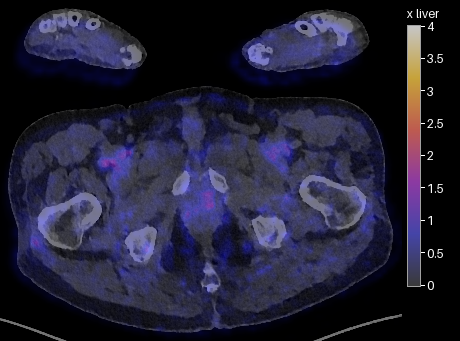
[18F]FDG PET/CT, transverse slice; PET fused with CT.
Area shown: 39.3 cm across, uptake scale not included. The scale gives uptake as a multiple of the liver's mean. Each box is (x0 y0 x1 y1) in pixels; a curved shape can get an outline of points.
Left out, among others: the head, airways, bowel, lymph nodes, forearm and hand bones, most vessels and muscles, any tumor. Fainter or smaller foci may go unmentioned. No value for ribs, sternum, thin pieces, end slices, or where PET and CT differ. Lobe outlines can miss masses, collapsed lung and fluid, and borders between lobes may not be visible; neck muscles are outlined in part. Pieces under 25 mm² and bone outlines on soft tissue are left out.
Pelvic level.
Structures:
Left gluteus maximus: (237 228 368 308); mean uptake 0.3 times the liver's
Right gluteus maximus: (40 249 196 315); mean uptake 0.2 times the liver's
Left iliopsoas: (297 159 318 174); mean uptake 0.2 times the liver's
Right iliopsoas: (80 172 102 193); mean uptake 0.2 times the liver's
Left ischium: (252 215 285 248); mean uptake 0.4 times the liver's
Left pubic bone: (208 168 228 194); mean uptake 0.3 times the liver's
Right ischium: (125 226 156 262); mean uptake 0.5 times the liver's
Right pubic bone: (172 169 190 194)
Coccyx or lowest sacrum: (205 268 219 291)
Left femur: (299 174 366 229); mean uptake 0.2 times the liver's
Right femur: (38 191 100 247); mean uptake 0.2 times the liver's